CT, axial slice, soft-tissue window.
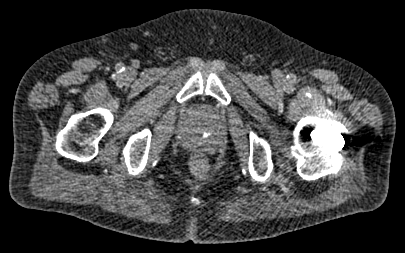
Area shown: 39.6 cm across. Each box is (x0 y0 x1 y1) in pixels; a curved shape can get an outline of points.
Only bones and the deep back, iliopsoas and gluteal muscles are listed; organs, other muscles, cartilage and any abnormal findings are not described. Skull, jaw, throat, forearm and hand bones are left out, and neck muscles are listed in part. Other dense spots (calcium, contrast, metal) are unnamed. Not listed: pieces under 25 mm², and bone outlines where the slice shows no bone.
Pelvic level.
Labeled structures:
Left ischium: (249 132 272 181)
Left hip bone: (206 71 229 105)
Right ischium: (123 129 151 174)
Right hip bone: (176 71 203 102)
Coccyx or lowest sacrum: (192 199 199 204)
Left femur: (291 114 347 179)
Right femur: (56 108 112 161)
Left gluteus maximus: (218 179 357 221)
Right gluteus maximus: (38 162 168 221)
Left iliopsoas: (295 91 320 108)
Right iliopsoas: (86 82 108 104)